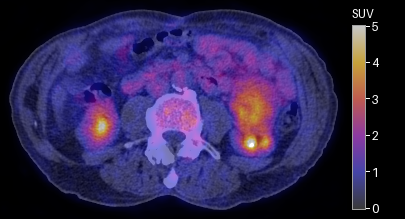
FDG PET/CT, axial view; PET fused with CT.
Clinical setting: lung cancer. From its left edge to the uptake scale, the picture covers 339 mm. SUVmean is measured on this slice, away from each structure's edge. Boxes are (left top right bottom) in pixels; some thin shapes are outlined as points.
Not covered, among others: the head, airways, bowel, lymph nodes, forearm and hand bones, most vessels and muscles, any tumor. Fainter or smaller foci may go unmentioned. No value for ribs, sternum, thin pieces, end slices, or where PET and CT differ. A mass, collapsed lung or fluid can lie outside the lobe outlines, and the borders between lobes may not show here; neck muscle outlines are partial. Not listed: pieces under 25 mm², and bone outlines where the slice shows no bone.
Abdomen.
Outlined structures:
Left kidney: (231 128 274 155); SUVmean 3.3
Right kidney: (76 106 118 145); SUVmean 2.8
Liver: (51 85 66 121) and (101 37 132 51) and (67 54 84 71) and (65 80 70 87)
Pancreas: (148 65 163 70)
Aorta: (171 69 192 88); SUVmean 1.5
Inferior vena cava: (147 77 169 95); SUVmean 1.7
Left deep back muscles: (179 159 237 198); SUVmean 0.7
Right deep back muscles: (104 153 163 193); SUVmean 0.6
Left psoas: (201 99 227 141); SUVmean 0.7
Right psoas: (122 97 149 135); SUVmean 0.7
Vertebrae (parts of two levels): (144 96 218 162) and (125 139 142 147) and (155 145 170 164) and (179 148 190 155) and (164 170 177 187); SUVmean 1.9
On PET there is increased uptake at (246 137 255 148), in or next to the left kidney (peak above SUV 5, the top of the scale). On PET there is increased uptake at (97 120 106 133), in or next to the right kidney (peak above SUV 5, the top of the scale).